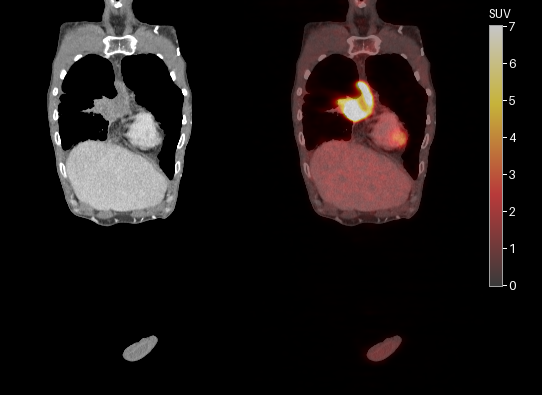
18F-FDG PET/CT, coronal slice; left: CT; right: fused PET/CT.
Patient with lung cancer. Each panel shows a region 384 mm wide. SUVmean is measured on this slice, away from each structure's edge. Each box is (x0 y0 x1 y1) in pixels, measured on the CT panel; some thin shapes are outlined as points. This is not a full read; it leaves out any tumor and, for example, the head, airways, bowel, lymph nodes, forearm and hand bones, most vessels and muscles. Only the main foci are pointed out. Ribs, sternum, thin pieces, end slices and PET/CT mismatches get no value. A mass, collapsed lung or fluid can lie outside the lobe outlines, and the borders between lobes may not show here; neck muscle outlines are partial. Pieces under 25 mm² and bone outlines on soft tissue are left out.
The plane lies in the front part of the trunk.
[{"structure": "liver", "location": "(66 141 165 209)", "uptake": "SUVmean 1.3"}, {"structure": "left lower lobe", "location": "(167 172 173 177)"}, {"structure": "right lower lobe", "location": "(62 142 68 148)"}, {"structure": "right middle lobe", "location": "(59 111 108 145)", "uptake": "SUVmean 0.4, well below the liver"}, {"structure": "left upper lobe", "location": "(121 54 182 173)", "uptake": "SUVmean 0.2, well below the liver"}, {"structure": "right upper lobe", "location": "(58 54 115 115)", "uptake": "SUVmean 0.3, well below the liver"}, {"structure": "myocardium", "location": "(153 132 161 143)"}, {"structure": "right ventricle", "location": "(127 110 157 148)", "uptake": "SUVmean 1.7, above the liver"}, {"structure": "sternum", "location": "(103 34 135 55)"}, {"structure": "right ribs", "location": "(74 54 81 60) and (60 71 65 78) and (52 88 56 94) and (54 110 57 119) and (54 132 60 143) and (60 163 65 175)"}, {"structure": "left ribs", "location": "(157 54 161 57) and (170 71 174 80) and (182 89 185 95) and (182 116 185 123) and (176 133 183 147) and (174 161 178 173)"}]